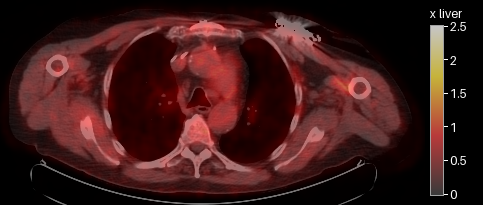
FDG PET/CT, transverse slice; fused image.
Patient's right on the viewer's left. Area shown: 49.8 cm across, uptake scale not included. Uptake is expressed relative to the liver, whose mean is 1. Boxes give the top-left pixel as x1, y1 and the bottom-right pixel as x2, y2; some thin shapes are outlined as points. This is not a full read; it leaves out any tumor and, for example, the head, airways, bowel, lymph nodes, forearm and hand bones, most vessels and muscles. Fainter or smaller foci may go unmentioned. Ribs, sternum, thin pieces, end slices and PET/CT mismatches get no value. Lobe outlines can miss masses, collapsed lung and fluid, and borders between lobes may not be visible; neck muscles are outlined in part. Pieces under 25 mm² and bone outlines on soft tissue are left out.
Thoracic level.
Outlined structures:
- Left lower lobe: x1=220 y1=135 x2=265 y2=161
- Left upper lobe: x1=225 y1=39 x2=293 y2=155; mean uptake 0.2 times the liver's
- Right upper lobe: x1=110 y1=35 x2=183 y2=160; mean uptake 0.3 times the liver's
- Aorta: x1=208 y1=103 x2=237 y2=133 and x1=190 y1=49 x2=219 y2=76; mean uptake 0.8 times the liver's
- Pulmonary artery: x1=219 y1=68 x2=232 y2=92
- Left deep back muscles: x1=201 y1=161 x2=224 y2=175; mean uptake 0.4 times the liver's
- Right deep back muscles: x1=169 y1=160 x2=192 y2=175; mean uptake 0.4 times the liver's
- Left humerus: x1=349 y1=77 x2=370 y2=98; mean uptake 0.6 times the liver's
- Right humerus: x1=46 y1=55 x2=68 y2=75; mean uptake 0.6 times the liver's
- Left scapula: outline 316,126 322,130 321,137 305,146 287,163 276,168 278,164 290,158 302,147 309,133
- Right scapula: outline 87,116 100,147 108,155 115,158 118,163 108,159 97,145 83,134 81,122
- Sternum: x1=178 y1=20 x2=235 y2=37
- Vertebrae (parts of two levels): x1=182 y1=115 x2=210 y2=144 and x1=183 y1=148 x2=193 y2=155 and x1=200 y1=150 x2=209 y2=155 and x1=182 y1=153 x2=210 y2=176 and x1=167 y1=160 x2=178 y2=166; mean uptake 0.8 times the liver's
- Right ribs: x1=130 y1=29 x2=156 y2=44 and x1=104 y1=68 x2=111 y2=95 and x1=105 y1=110 x2=111 y2=129 and x1=112 y1=140 x2=124 y2=154 and outline 180,141 183,145 180,152 163,166 139,168 134,165 155,161 166,156
- Left ribs: x1=264 y1=36 x2=287 y2=66 and x1=295 y1=85 x2=301 y2=104 and x1=290 y1=115 x2=297 y2=131 and outline 212,142 214,148 227,159 252,170 241,171 227,168 210,149 and x1=270 y1=144 x2=285 y2=160